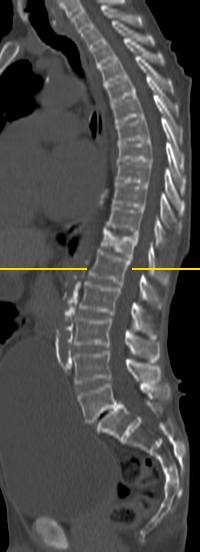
Sagittal CT along the spine; the yellow line, broken over the vertebra, marks the level of the next picture.
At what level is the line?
The line crosses the L1 vertebral body.
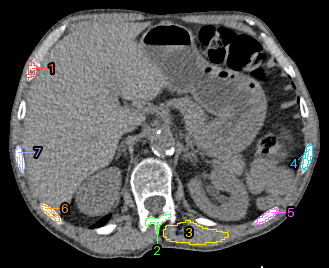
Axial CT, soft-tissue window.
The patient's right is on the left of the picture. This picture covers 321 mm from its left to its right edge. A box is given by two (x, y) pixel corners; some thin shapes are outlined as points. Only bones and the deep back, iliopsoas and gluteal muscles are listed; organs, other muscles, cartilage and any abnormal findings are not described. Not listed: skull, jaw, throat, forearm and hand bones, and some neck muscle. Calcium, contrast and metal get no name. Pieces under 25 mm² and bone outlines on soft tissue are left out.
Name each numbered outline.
1: right 8th rib
2: T12 vertebra
3: left deep back muscles
4: left 10th rib
5: left 11th rib
6: right 11th rib
7: right 10th rib
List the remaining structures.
L1 vertebra: (131, 158)-(175, 230)
Left 8th rib: (286, 66)-(293, 74)
Left 9th rib: (300, 98)-(307, 116)
Left 12th rib: (197, 218)-(216, 225)
Right 9th rib: (19, 100)-(24, 117)
Right 12th rib: (95, 225)-(113, 233)
Right deep back muscles: (92, 225)-(153, 248)
Right psoas: (125, 194)-(131, 205)